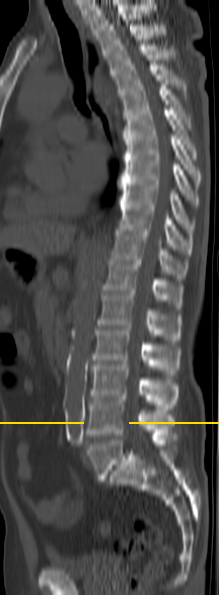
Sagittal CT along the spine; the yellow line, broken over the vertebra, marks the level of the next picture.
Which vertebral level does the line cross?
The line crosses the L4 vertebral body.
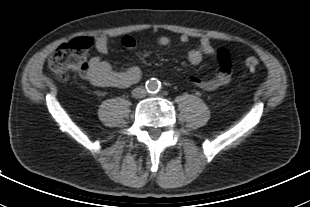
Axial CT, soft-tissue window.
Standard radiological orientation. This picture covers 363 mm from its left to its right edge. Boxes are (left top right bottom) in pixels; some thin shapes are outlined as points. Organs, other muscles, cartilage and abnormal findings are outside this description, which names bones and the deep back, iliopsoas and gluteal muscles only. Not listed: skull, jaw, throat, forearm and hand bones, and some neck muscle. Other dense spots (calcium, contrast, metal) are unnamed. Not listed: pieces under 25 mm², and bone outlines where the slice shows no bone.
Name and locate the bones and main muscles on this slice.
L4 vertebra: (125 98 175 170). Left ilium: outline 258,104 262,105 262,111 257,123 208,160 204,144 232,129. Right ilium: outline 49,94 88,140 98,144 96,151 91,151 61,129 48,108 46,96. Left deep back muscles: (160 144 203 186). The right deep back muscles are at (99 140 149 185). Left psoas at (177 94 207 127). Right psoas at (100 98 130 125).